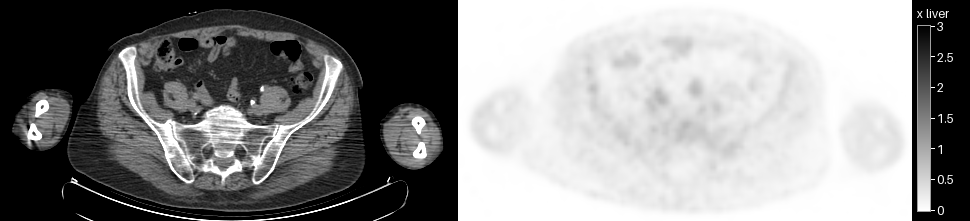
18F-FDG PET/CT, transverse slice; CT on the left, PET in inverted gray scale on the right.
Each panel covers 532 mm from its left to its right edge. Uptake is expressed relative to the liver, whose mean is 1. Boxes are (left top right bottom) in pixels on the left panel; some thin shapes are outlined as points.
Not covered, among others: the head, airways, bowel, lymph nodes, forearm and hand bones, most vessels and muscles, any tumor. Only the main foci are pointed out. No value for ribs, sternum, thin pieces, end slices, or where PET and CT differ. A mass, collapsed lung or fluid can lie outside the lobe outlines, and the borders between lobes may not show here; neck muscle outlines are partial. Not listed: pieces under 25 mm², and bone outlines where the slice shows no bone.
Pelvis.
| Structure | Location | Uptake |
|---|---|---|
| left iliac artery | (260 85 266 91) | - |
| right iliac artery | (192 94 199 98) | - |
| left iliac vein | (250 105 263 115) | - |
| right iliac vein | (187 100 196 110) | - |
| left deep back muscles | (227 174 249 189) | mean uptake 0.2 times the liver's |
| right deep back muscles | (195 173 218 189) | mean uptake 0.3 times the liver's |
| left gluteus maximus | (263 150 333 193) | mean uptake 0.2 times the liver's |
| right gluteus maximus | outline 114,144 125,146 154,161 172,177 178,190 173,193 165,191 118,162 108,150 | mean uptake 0.3 times the liver's |
| left gluteus medius | outline 343,83 351,90 352,103 341,134 291,159 282,160 282,153 290,140 319,121 330,110 | mean uptake 0.3 times the liver's |
| right gluteus medius | (99 77 162 156) | mean uptake 0.3 times the liver's |
| right gluteus minimus | (116 67 134 114) | - |
| left iliacus | outline 322,73 323,84 315,106 297,120 281,122 279,118 282,115 311,95 | mean uptake 0.2 times the liver's |
| left psoas | (259 87 288 112) | mean uptake 0.3 times the liver's |
| right iliopsoas | (137 75 189 120) | mean uptake 0.3 times the liver's |
| left ilium | outline 325,56 332,57 341,64 327,101 311,120 290,134 273,169 262,181 254,183 252,177 255,164 279,127 303,120 319,101 326,78 | mean uptake 0.4 times the liver's |
| right ilium | outline 129,47 135,49 133,67 140,104 159,123 172,122 171,135 189,164 193,177 191,182 185,182 171,169 157,134 129,99 127,74 119,58 119,54 | mean uptake 0.4 times the liver's |
| sacrum | (172 111 277 182) | mean uptake 0.5 times the liver's |